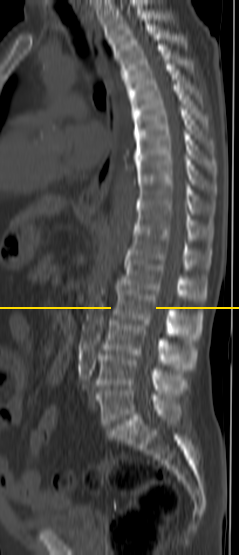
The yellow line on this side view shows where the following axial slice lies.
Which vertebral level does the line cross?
The slice is at L2.
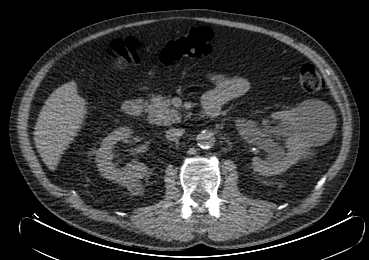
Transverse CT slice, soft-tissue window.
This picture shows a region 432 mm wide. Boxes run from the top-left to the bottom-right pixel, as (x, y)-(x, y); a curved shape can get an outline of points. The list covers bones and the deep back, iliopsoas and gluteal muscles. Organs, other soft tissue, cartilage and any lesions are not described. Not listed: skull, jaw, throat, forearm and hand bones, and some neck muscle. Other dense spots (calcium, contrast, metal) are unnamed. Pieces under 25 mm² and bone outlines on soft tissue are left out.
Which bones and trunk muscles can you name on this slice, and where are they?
[{"structure": "L2 vertebra", "location": "(178, 158)-(223, 217)"}, {"structure": "left 11th rib", "location": "(316, 179)-(324, 188)"}, {"structure": "left 12th rib", "location": "(278, 204)-(286, 208)"}, {"structure": "right 12th rib", "location": "(116, 212)-(124, 215)"}, {"structure": "left deep back muscles", "location": "(208, 204)-(267, 239)"}, {"structure": "right deep back muscles", "location": "(135, 209)-(196, 239)"}, {"structure": "left psoas", "location": "(222, 162)-(237, 196)"}, {"structure": "right psoas", "location": "(165, 170)-(178, 199)"}]